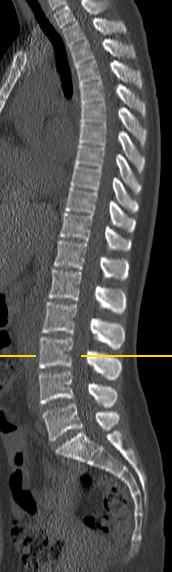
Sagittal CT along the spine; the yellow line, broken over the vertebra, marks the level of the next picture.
The line runs through the body of L3.
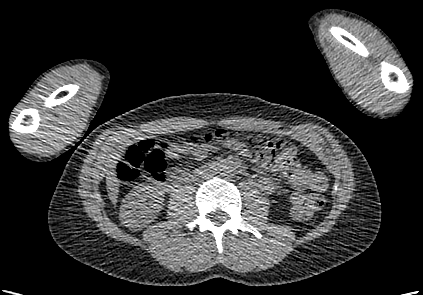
CT, axial slice, soft-tissue window.
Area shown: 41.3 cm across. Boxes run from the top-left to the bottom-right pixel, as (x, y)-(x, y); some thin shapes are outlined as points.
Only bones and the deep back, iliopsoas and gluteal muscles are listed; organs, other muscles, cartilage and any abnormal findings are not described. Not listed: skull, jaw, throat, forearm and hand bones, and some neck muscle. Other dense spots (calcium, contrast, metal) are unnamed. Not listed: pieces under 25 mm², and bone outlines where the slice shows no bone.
| Structure | Location |
|---|---|
| L3 vertebra | outline (215, 178) (231, 183) (237, 189) (240, 197) (238, 214) (260, 236) (238, 228) (237, 233) (224, 228) (219, 250) (215, 234) (209, 228) (201, 231) (195, 225) (190, 230) (186, 225) (199, 216) (196, 205) (199, 187) |
| left deep back muscles | (224, 235)-(283, 270) |
| right deep back muscles | (152, 232)-(215, 270) |
| left psoas | (243, 183)-(266, 223) |
| right psoas | (169, 186)-(194, 220) |